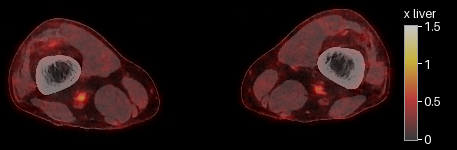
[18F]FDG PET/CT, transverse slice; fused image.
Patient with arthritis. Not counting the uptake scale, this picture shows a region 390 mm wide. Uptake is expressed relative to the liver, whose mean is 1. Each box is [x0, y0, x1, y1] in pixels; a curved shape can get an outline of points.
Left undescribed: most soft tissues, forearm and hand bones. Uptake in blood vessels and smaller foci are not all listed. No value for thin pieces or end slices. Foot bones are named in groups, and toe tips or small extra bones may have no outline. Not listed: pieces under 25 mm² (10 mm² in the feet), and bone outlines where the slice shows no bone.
Thighs.
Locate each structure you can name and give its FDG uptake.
| Structure | Location | Uptake |
|---|---|---|
| left femur | [318, 46, 364, 88] | mean uptake 0.1 times the liver's |
| right femur | [35, 54, 80, 93] | mean uptake 0.1 times the liver's |